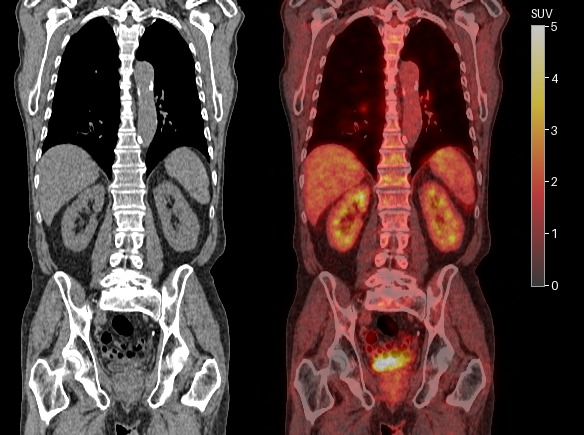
[18F]FDG PET/CT, coronal reformat; CT on the left, PET fused with CT on the right.
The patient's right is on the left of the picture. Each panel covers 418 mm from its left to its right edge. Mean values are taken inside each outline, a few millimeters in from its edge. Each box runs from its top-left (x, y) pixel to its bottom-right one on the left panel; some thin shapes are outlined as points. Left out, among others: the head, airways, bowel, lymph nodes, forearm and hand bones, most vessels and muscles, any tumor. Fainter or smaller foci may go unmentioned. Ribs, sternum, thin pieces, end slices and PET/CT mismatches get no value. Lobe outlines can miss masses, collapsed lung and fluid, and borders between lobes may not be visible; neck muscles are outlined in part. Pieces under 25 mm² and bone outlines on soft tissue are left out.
The plane lies in the back part of the trunk.
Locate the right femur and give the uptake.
At (29, 356) to (79, 423); mean SUV 0.4.
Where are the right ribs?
At (82, 9) to (104, 21) and (113, 26) to (117, 35) and (61, 36) to (69, 48) and (55, 56) to (60, 66) and (51, 75) to (56, 83) and (47, 90) to (53, 100) and (45, 109) to (50, 119) and (41, 127) to (46, 138) and (36, 148) to (40, 160) and (34, 174) to (37, 186) and (37, 212) to (40, 222).
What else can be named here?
Right clavicle: (61, 0) to (75, 6)
Upper lobe of the left lung: (137, 19) to (197, 93); mean SUV 0.4
Left ribs: outline (156, 11) (161, 11) (162, 13) (169, 15) (178, 22) (178, 25) (180, 27) (177, 27) (172, 21) (165, 20) (164, 18) (159, 18) (158, 16) (153, 16) and (139, 24) to (143, 35) and (189, 43) to (195, 55) and (196, 62) to (199, 72) and (196, 77) to (200, 87) and (198, 92) to (204, 102) and (201, 109) to (207, 119) and (204, 127) to (209, 140) and (208, 146) to (211, 156) and (212, 171) to (215, 183) and (210, 206) to (213, 216)
Sacrum: (99, 285) to (160, 320) and (88, 309) to (91, 314); mean SUV 1.2
Right gluteus minimus: outline (63, 313) (66, 313) (69, 321) (68, 340) (59, 355) (45, 359) (55, 348); mean SUV 0.8
Left paraspinal muscles: (137, 0) to (151, 6)
Right scapula: outline (65, 4) (69, 7) (70, 18) (60, 23) (48, 39) (44, 63) (40, 73) (36, 101) (37, 108) (34, 113) (30, 113) (28, 108) (29, 94) (34, 89) (37, 81) (46, 46) (47, 13) (52, 7) (59, 9) and (24, 0) to (42, 6); mean SUV 0.9
Left gluteus minimus: outline (181, 317) (197, 349) (198, 355) (191, 353) (184, 340) (181, 328) (179, 327) (179, 319); mean SUV 0.8
Left clavicle: (185, 0) to (206, 8); mean SUV 0.9
Left iliac bone, acetabulum and ischium: (148, 264) to (192, 408); mean SUV 0.7
Right iliacus muscle: (73, 281) to (83, 303)
Left scapula: outline (193, 7) (201, 13) (208, 13) (212, 22) (209, 51) (215, 91) (220, 94) (222, 109) (221, 117) (218, 121) (215, 119) (215, 107) (213, 104) (208, 45) (204, 34) (190, 21) (190, 11) and (215, 0) to (236, 16); mean SUV 0.7
Right kidney: (60, 184) to (103, 250); mean SUV 2.5
Upper lobe of the right lung: (53, 19) to (119, 108); mean SUV 0.4
Left psoas muscle: (145, 208) to (161, 271); mean SUV 0.9
Left kidney: (153, 180) to (198, 250); mean SUV 2.3
Right paraspinal muscles: (105, 0) to (122, 6); mean SUV 1.1
Right iliac bone, acetabulum and ischium: outline (55, 272) (66, 274) (70, 281) (69, 293) (73, 305) (77, 307) (84, 306) (87, 311) (87, 316) (89, 317) (87, 342) (96, 367) (99, 387) (108, 399) (108, 404) (103, 410) (97, 406) (95, 399) (88, 395) (82, 382) (77, 380) (75, 364) (64, 355) (63, 349) (70, 338) (71, 326) (68, 309) (61, 295) (59, 285) (55, 280); mean SUV 0.7
Lower lobe of the right lung: (41, 84) to (119, 177); mean SUV 0.6
Left gluteus medius: (184, 276) to (218, 355); mean SUV 0.8
Bladder: (108, 358) to (142, 370); peak above the display maximum of SUV 5
Vertebrae (parts of 17 levels): (120, 0) to (138, 12) and (104, 7) to (126, 20) and (132, 7) to (154, 20) and (132, 26) to (136, 27) and (118, 26) to (137, 44) and (120, 43) to (136, 57) and (120, 58) to (133, 70) and (120, 71) to (131, 83) and (120, 86) to (129, 98) and (121, 101) to (131, 115) and (118, 116) to (134, 130) and (116, 133) to (138, 147) and (112, 150) to (144, 166) and (110, 169) to (145, 186) and (111, 189) to (144, 209) and (115, 210) to (143, 230) and (115, 232) to (123, 246) and (130, 232) to (142, 252) and (109, 253) to (121, 265) and (130, 255) to (142, 267) and (114, 268) to (122, 273) and (126, 270) to (133, 273) and (100, 274) to (150, 290); mean SUV 1.9
Lower lobe of the left lung: (146, 69) to (208, 173) and (137, 56) to (141, 59); mean SUV 0.4
Spleen: (165, 146) to (209, 203); mean SUV 2.1
Liver: (38, 144) to (98, 224); mean SUV 2.2
Left femur: (182, 358) to (220, 411) and (183, 358) to (186, 365); mean SUV 0.4
Aorta: (134, 62) to (156, 145); mean SUV 1.5
Right gluteus medius: (31, 279) to (60, 361); mean SUV 0.8
Right psoas muscle: (92, 204) to (111, 275); mean SUV 0.8
On PET there is increased uptake at (109, 356) to (133, 370), in or next to the bladder (peak above the display maximum of SUV 5). On PET there is increased uptake at (94, 195) to (97, 198), in or next to the right kidney (SUV up to 4.7 here).